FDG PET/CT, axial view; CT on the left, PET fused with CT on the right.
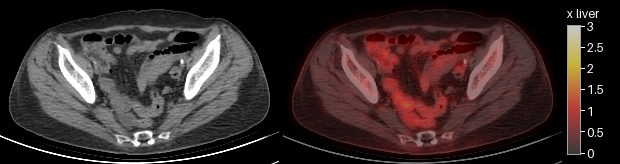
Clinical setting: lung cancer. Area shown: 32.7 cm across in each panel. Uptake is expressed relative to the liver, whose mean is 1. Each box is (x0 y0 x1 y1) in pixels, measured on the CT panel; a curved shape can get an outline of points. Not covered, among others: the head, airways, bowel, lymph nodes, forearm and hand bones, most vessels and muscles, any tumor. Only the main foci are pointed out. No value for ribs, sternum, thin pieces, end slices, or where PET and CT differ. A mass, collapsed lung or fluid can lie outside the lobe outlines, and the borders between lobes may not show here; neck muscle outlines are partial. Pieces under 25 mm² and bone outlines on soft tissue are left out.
Pelvis.
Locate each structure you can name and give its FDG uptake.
[{"structure": "left external iliac artery", "location": "(180 56 184 62)"}, {"structure": "right external iliac artery", "location": "(94 62 98 67)"}, {"structure": "left external iliac vein", "location": "(177 63 183 71)"}, {"structure": "right iliac vein", "location": "(95 67 99 74)"}, {"structure": "left gluteus maximus", "location": "outline 232,87 237,88 237,96 230,106 196,128 180,135 175,134 176,129 190,116", "uptake": "mean uptake 0.3 times the liver's"}, {"structure": "right gluteus maximus", "location": "outline 37,92 105,127 115,141 109,142 56,119 41,107 35,95", "uptake": "mean uptake 0.3 times the liver's"}, {"structure": "left gluteus medius", "location": "outline 234,39 240,41 246,49 250,59 249,68 229,87 200,103 202,94 234,62", "uptake": "mean uptake 0.2 times the liver's"}, {"structure": "right gluteus medius", "location": "outline 36,50 41,52 42,67 46,73 82,109 42,92 33,85 29,62", "uptake": "mean uptake 0.3 times the liver's"}, {"structure": "left gluteus minimus", "location": "outline 227,36 233,38 230,62 221,74 203,87 203,82 221,59 222,43", "uptake": "mean uptake 0.2 times the liver's"}, {"structure": "right gluteus minimus", "location": "outline 46,45 52,49 59,70 78,95 60,84 48,69 45,61"}, {"structure": "left iliopsoas", "location": "outline 213,30 216,32 215,37 207,43 201,57 193,65 188,66 186,58 205,41 207,35"}, {"structure": "right iliopsoas", "location": "outline 61,39 76,54 89,63 91,67 89,75 74,62 69,53 61,46 59,43"}, {"structure": "left ilium", "location": "(184 36 219 99)", "uptake": "mean uptake 0.5 times the liver's"}, {"structure": "right ilium", "location": "(57 46 94 103)", "uptake": "mean uptake 0.5 times the liver's"}, {"structure": "sacrum", "location": "(116 131 153 145) and (158 132 169 138)"}]